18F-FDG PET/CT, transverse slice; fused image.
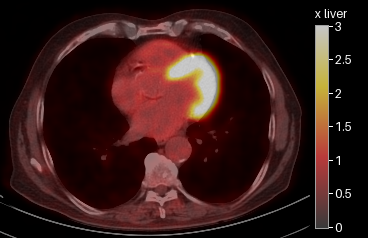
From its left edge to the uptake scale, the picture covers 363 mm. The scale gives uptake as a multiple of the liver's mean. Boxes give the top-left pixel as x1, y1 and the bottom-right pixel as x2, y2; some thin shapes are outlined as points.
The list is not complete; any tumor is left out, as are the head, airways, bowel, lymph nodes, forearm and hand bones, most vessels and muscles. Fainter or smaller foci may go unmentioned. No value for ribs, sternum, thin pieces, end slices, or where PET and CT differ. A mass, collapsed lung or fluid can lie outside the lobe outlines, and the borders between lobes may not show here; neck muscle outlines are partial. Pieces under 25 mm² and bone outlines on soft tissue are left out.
Thoracic level.
| Structure | Location | Uptake |
|---|---|---|
| left lower lobe | x1=180 y1=80 x2=269 y2=202 | mean uptake 0.2 times the liver's |
| right lower lobe | x1=44 y1=104 x2=156 y2=207 | mean uptake 0.2 times the liver's |
| right middle lobe | x1=44 y1=39 x2=133 y2=129 | mean uptake 0.1 times the liver's |
| left upper lobe | x1=202 y1=35 x2=262 y2=108 | mean uptake 0.2 times the liver's |
| myocardium | outline 195,57 209,62 217,79 212,103 197,115 192,114 190,109 206,92 207,80 204,73 198,67 192,67 176,81 165,76 165,71 177,63 | over 3 x liver, where the scale ends |
| left atrium | x1=132 y1=94 x2=188 y2=135 | mean uptake 0.8 times the liver's |
| right atrium | x1=108 y1=66 x2=137 y2=111 | mean uptake 0.8 times the liver's |
| left ventricle | x1=162 y1=68 x2=206 y2=109 | mean uptake 1.2 times the liver's |
| right ventricle | x1=136 y1=40 x2=189 y2=71 | mean uptake 1.0 times the liver's |
| aorta | x1=165 y1=136 x2=192 y2=161 and x1=131 y1=72 x2=155 y2=96 | mean uptake 0.8 times the liver's |
| left deep back muscles | x1=166 y1=202 x2=202 y2=217 | mean uptake 0.5 times the liver's |
| right deep back muscles | x1=122 y1=203 x2=157 y2=219 | mean uptake 0.5 times the liver's |
| right scapula | x1=32 y1=159 x2=40 y2=170 | - |
| sternum | x1=135 y1=24 x2=172 y2=37 | - |
| vertebrae (parts of three levels) | x1=156 y1=156 x2=169 y2=161 and x1=145 y1=160 x2=176 y2=187 and x1=146 y1=194 x2=176 y2=204 and x1=160 y1=207 x2=164 y2=217 | - |
| right ribs | x1=57 y1=36 x2=83 y2=61 and x1=37 y1=100 x2=42 y2=128 and x1=42 y1=146 x2=53 y2=173 and x1=69 y1=196 x2=103 y2=214 | - |
| left ribs | x1=225 y1=34 x2=241 y2=48 and x1=263 y1=72 x2=273 y2=97 and x1=268 y1=116 x2=274 y2=141 and x1=242 y1=163 x2=267 y2=199 and x1=177 y1=182 x2=195 y2=200 | - |